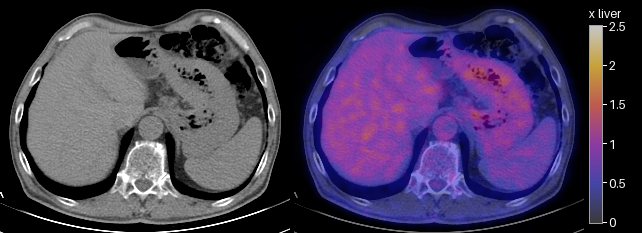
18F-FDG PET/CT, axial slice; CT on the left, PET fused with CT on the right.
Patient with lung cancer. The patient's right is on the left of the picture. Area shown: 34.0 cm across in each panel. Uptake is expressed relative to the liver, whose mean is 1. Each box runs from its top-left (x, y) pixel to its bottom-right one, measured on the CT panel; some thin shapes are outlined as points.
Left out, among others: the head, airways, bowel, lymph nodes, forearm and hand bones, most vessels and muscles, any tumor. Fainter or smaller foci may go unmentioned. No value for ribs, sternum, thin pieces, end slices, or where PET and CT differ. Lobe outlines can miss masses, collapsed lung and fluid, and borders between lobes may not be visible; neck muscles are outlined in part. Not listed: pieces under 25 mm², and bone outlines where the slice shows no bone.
Lower chest and upper abdomen.
Liver (27, 29) to (148, 183): here 1.0 times the whole liver's mean. Left lower lobe: outline (168, 134) (173, 146) (173, 177) (179, 183) (196, 191) (222, 193) (241, 186) (251, 175) (249, 181) (240, 190) (219, 199) (184, 194) (174, 186) (170, 176) (166, 144) and (246, 56) to (267, 110). Right lower lobe: outline (37, 83) (26, 111) (25, 146) (37, 169) (54, 182) (67, 187) (86, 187) (103, 182) (117, 167) (123, 139) (132, 131) (130, 141) (119, 161) (116, 177) (100, 194) (77, 199) (67, 197) (55, 194) (38, 181) (20, 144) (20, 122) (24, 105). The spleen is at (184, 116) to (260, 188), mean uptake 0.7 times the liver's. Stomach, (113, 34) to (238, 156), mean uptake 0.9 times the liver's. Aorta (138, 116) to (163, 140): mean uptake 0.8 times the liver's. The inferior vena cava is at (114, 116) to (127, 128). Left deep back muscles (147, 198) to (202, 217): mean uptake 0.3 times the liver's. Right deep back muscles (88, 195) to (138, 214): mean uptake 0.3 times the liver's. The vertebra is at (121, 144) to (166, 197), mean uptake 0.7 times the liver's. Right ribs at (30, 68) to (40, 84) and (16, 104) to (22, 122) and (19, 152) to (30, 173) and (110, 172) to (122, 190) and (58, 197) to (75, 205). Left ribs: (256, 67) to (266, 85) and (268, 106) to (274, 122) and (256, 152) to (267, 174) and (161, 175) to (180, 197) and (213, 197) to (232, 205).